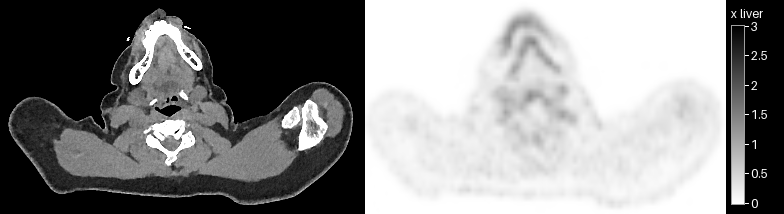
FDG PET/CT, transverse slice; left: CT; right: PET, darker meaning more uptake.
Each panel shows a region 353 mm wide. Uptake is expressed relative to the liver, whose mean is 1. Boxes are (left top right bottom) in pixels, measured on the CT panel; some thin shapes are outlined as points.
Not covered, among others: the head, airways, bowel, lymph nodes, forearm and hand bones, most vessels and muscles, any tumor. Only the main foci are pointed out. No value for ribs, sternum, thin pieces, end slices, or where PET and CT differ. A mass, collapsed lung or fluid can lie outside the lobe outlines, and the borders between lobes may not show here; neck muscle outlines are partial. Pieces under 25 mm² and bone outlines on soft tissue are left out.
Level of the middle cervical spine.
| Structure | Location | Uptake |
|---|---|---|
| left deep back muscles (part) | (181 153 195 167) | - |
| left clavicle | (278 107 300 127) | - |
| left scapula | (295 101 324 157) | mean uptake 0.3 times the liver's |
| cervical vertebrae (parts of two levels) | (153 120 183 135) and outline 184,122 181,135 190,131 194,142 179,150 174,161 167,164 167,154 148,145 147,136 150,134 157,139 157,131 163,137 158,138 158,142 165,150 174,151 181,144 182,136 175,136 | - |